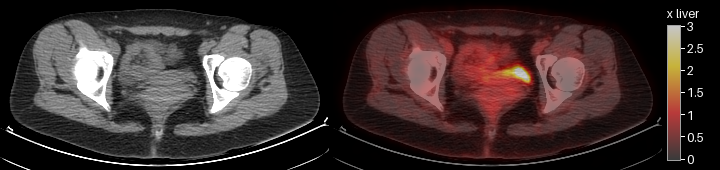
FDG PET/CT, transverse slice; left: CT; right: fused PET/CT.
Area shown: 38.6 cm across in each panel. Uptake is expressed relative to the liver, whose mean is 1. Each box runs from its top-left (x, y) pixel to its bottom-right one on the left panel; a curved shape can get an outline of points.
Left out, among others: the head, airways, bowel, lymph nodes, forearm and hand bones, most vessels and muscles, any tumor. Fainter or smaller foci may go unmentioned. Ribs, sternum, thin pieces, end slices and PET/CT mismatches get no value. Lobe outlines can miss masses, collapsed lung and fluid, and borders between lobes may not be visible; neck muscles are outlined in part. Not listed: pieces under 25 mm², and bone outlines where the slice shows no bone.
The slice passes through the pelvis.
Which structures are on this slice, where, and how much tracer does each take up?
[{"structure": "urinary bladder", "location": "(180, 70) to (195, 81)"}, {"structure": "left external iliac or femoral artery", "location": "(209, 40) to (215, 46)"}, {"structure": "right external iliac or femoral artery", "location": "(106, 39) to (111, 44)"}, {"structure": "left external iliac or femoral vein", "location": "(199, 43) to (209, 54)"}, {"structure": "right external iliac or femoral vein", "location": "(109, 43) to (119, 54)"}, {"structure": "left gluteus maximus", "location": "outline (278, 82) (282, 84) (285, 96) (276, 109) (223, 131) (191, 136) (181, 136) (178, 133) (181, 126) (203, 124) (236, 110)", "uptake": "mean uptake 0.3 times the liver's"}, {"structure": "right gluteus maximus", "location": "outline (42, 86) (80, 102) (114, 123) (133, 127) (135, 131) (111, 131) (52, 112) (37, 101) (37, 94)", "uptake": "mean uptake 0.3 times the liver's"}, {"structure": "left gluteus medius", "location": "(263, 46) to (278, 89)"}, {"structure": "right gluteus medius", "location": "(34, 33) to (56, 86)", "uptake": "mean uptake 0.3 times the liver's"}, {"structure": "left gluteus minimus", "location": "(254, 43) to (264, 83)"}, {"structure": "right gluteus minimus", "location": "(55, 37) to (73, 86)", "uptake": "mean uptake 0.3 times the liver's"}, {"structure": "left iliopsoas", "location": "(214, 31) to (242, 54)", "uptake": "mean uptake 0.4 times the liver's"}, {"structure": "right iliopsoas", "location": "(74, 24) to (107, 50)", "uptake": "mean uptake 0.4 times the liver's"}, {"structure": "left hip bone around the acetabulum", "location": "outline (207, 55) (219, 55) (223, 58) (222, 63) (213, 71) (215, 84) (219, 88) (226, 87) (237, 92) (236, 96) (214, 112) (210, 111) (214, 98) (203, 65) (203, 59)", "uptake": "mean uptake 0.5 times the liver's"}, {"structure": "right hip bone around the acetabulum", "location": "(76, 48) to (112, 109)", "uptake": "mean uptake 0.5 times the liver's"}, {"structure": "left femur", "location": "(218, 57) to (251, 91)", "uptake": "mean uptake 0.3 times the liver's"}, {"structure": "right femur", "location": "(73, 61) to (95, 78)"}]